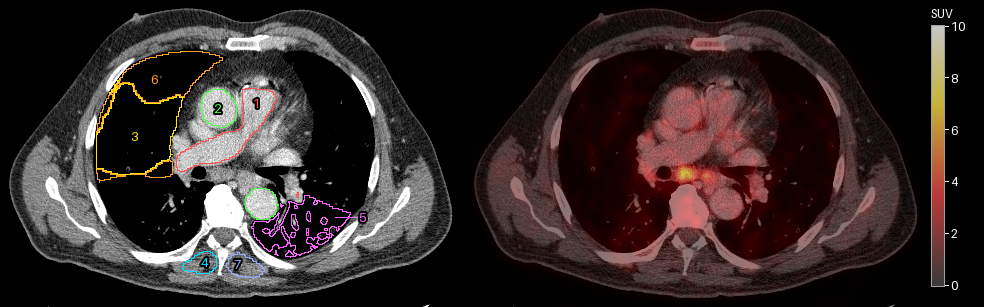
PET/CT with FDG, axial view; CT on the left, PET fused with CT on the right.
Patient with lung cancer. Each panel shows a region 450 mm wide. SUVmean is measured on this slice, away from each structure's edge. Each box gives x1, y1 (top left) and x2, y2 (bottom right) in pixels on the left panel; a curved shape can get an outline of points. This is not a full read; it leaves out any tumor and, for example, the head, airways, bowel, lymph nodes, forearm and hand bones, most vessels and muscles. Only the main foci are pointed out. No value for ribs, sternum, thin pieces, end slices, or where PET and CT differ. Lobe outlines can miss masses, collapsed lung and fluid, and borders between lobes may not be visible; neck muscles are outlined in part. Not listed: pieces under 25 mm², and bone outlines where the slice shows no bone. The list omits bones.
Chest.
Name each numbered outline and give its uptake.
1: pulmonary artery, SUVmean 1.8
2: aorta, SUVmean 1.9
3: right middle lobe, SUVmean 0.7
4: right deep back muscles, SUVmean 0.8
5: left lower lobe
6: right upper lobe, SUVmean 0.5
7: left deep back muscles, SUVmean 0.7
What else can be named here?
Right lower lobe: x1=99 y1=175 x2=212 y2=251; SUVmean 1.0
Left upper lobe: x1=285 y1=52 x2=373 y2=213; SUVmean 0.6
Right ventricle: x1=256 y1=77 x2=265 y2=83
Focal uptake in the chest, near the midline, next to the pulmonary artery, at x1=209 y1=166 x2=248 y2=182: peak SUV 7.2 in this picture. Focal uptake in the chest, right of the midline, next to the right lower lobe and the pulmonary artery, at x1=182 y1=175 x2=188 y2=178: peak SUV 3.7 in this picture.